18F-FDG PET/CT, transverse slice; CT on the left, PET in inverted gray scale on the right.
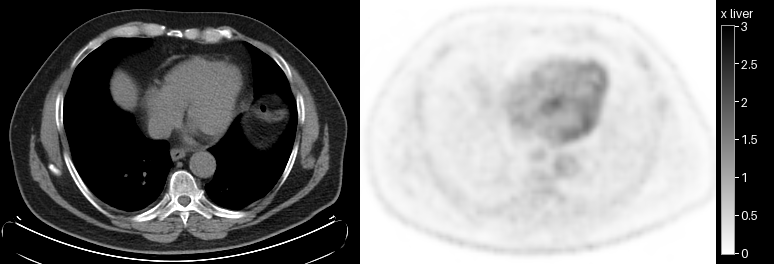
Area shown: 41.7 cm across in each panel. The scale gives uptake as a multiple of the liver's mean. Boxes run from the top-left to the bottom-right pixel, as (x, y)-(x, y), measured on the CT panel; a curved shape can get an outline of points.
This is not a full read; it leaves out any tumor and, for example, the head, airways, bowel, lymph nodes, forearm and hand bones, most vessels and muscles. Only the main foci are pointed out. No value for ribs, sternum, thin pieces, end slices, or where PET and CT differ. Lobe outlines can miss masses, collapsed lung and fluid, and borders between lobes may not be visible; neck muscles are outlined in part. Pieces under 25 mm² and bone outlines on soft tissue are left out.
Lower chest and upper abdomen.
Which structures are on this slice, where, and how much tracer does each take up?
| Structure | Location | Uptake |
|---|---|---|
| liver | (113, 74)-(135, 107) | - |
| lower lobe of the left lung | (205, 87)-(296, 209) | about 0.3 x liver |
| lower lobe of the right lung | (64, 105)-(172, 212) | about 0.3 x liver |
| middle lobe of the right lung | (64, 38)-(149, 122) | about 0.2 x liver |
| upper lobe of the left lung | (247, 44)-(288, 96) | about 0.2 x liver |
| heart muscle | outline (227, 63) (240, 68) (244, 76) (244, 86) (228, 128) (222, 134) (206, 139) (198, 133) (213, 128) (222, 119) (236, 86) (236, 74) (227, 70) (216, 79) (205, 100) (191, 114) (189, 126) (184, 122) (183, 109) (205, 80) (222, 64) | about 1.4 x liver |
| right atrium | (141, 88)-(178, 133) | about 0.9 x liver |
| left ventricle | (190, 71)-(236, 132) | about 0.9 x liver |
| right ventricle | (158, 56)-(222, 111) | about 0.8 x liver |
| aorta | (190, 151)-(215, 177) | about 0.8 x liver |
| IVC | (147, 125)-(168, 139) | - |
| left paraspinal muscles | (189, 214)-(226, 233) | about 0.3 x liver |
| right paraspinal muscles | (145, 215)-(180, 234) | about 0.3 x liver |
| right scapula | (50, 166)-(58, 174) | - |
| sternum | (168, 31)-(181, 36) | - |
| vertebrae (parts of two levels) | (159, 171)-(210, 219) and (180, 212)-(188, 222) | about 0.6 x liver |
| right ribs | (72, 48)-(89, 66) and (56, 96)-(62, 129) and outline (66, 159) (71, 163) (89, 192) (91, 199) (106, 214) (100, 211) (78, 187) (68, 168) and outline (167, 194) (169, 197) (168, 201) (155, 216) (145, 220) (139, 220) (137, 218) (139, 215) (157, 206) | - |
| left ribs | (275, 56)-(290, 78) and (297, 97)-(303, 122) and (280, 148)-(296, 185) and (199, 192)-(205, 202) and (210, 206)-(242, 217) | - |